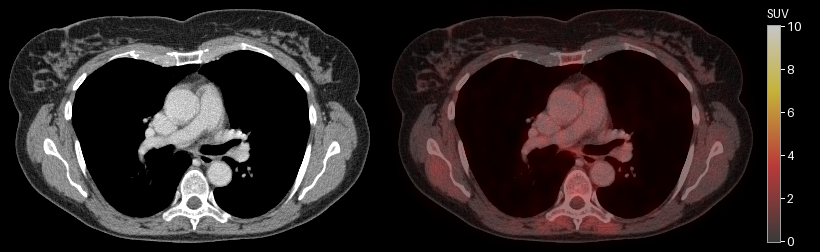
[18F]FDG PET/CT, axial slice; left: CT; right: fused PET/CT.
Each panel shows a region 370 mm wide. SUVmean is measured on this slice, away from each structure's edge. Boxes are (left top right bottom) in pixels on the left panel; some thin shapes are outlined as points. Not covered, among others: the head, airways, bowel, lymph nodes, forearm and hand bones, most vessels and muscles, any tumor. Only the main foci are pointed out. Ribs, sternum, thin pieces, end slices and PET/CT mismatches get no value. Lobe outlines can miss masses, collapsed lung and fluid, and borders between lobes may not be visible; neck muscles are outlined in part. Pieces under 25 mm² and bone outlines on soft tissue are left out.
The slice passes through the chest.
Anatomy and uptake:
- Left lower lobe: (214 134 307 217); SUVmean 0.4
- Right lower lobe: (83 145 190 216); SUVmean 0.5
- Right middle lobe: (72 89 130 150)
- Left upper lobe: (200 51 308 147); SUVmean 0.4
- Right upper lobe: (75 58 197 144) and (74 106 77 116); SUVmean 0.4
- Aorta: (165 88 196 119) and (208 161 231 187); SUVmean 1.4
- Pulmonary artery: outline 205,89 215,90 221,99 220,124 214,129 203,130 183,144 149,145 150,138 167,137 186,124 197,113 and (235 143 250 160); SUVmean 1.5
- Left deep back muscles: (200 218 225 231)
- Right deep back muscles: (158 217 190 231); SUVmean 1.8
- Left scapula: (300 141 339 198)
- Right scapula: outline 46,139 53,142 60,156 67,163 70,178 81,187 85,195 70,182 64,163 57,156 46,153 44,149
- Sternum: (171 50 203 64)
- Vertebrae (parts of two levels): outline 191,171 204,175 208,186 205,201 224,215 224,222 210,214 196,219 175,214 168,221 163,217 165,212 182,202 183,177 and (191 218 197 228); SUVmean 2.0
- Right ribs: (111 52 134 59) and (72 74 85 90) and (65 101 71 119) and (75 141 85 174) and (173 194 178 206)
- Left ribs: (242 45 271 56) and (295 74 308 90) and (309 106 314 124) and (289 146 310 197) and (209 193 229 218)